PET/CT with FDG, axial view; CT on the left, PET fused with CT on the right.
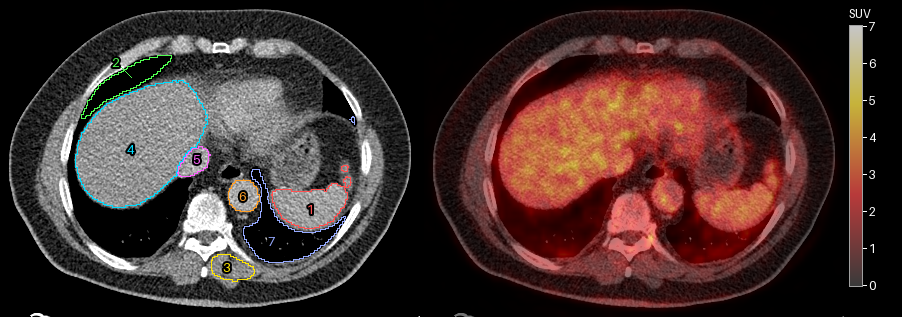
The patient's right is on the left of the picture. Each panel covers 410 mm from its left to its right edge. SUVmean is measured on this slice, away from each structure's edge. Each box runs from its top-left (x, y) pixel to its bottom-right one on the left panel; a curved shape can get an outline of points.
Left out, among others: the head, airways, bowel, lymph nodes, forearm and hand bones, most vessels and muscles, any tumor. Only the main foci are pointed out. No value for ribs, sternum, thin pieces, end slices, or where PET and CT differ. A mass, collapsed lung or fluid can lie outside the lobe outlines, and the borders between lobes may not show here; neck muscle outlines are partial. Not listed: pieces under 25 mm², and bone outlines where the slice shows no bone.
Level of the lung bases and upper abdomen.
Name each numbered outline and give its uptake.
1: spleen, SUVmean 3.1
2: right middle lobe, SUVmean 0.6
3: left deep back muscles, SUVmean 1.1
4: liver, SUVmean 3.3
5: inferior vena cava, SUVmean 3.0
6: aorta, SUVmean 2.6
7: left lower lobe, SUVmean 1.5
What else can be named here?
Right lower lobe: outline (72, 149) (77, 184) (92, 202) (103, 208) (118, 211) (139, 209) (177, 180) (191, 179) (187, 199) (167, 241) (151, 255) (124, 258) (107, 252) (87, 235) (75, 215) (67, 176) and (74, 116) to (90, 144); SUVmean 1.1
Left upper lobe: (323, 79) to (353, 118)
Stomach: (271, 132) to (319, 190); SUVmean 1.1
Myocardium: (244, 102) to (294, 158)
Right ventricle: (206, 77) to (283, 131); SUVmean 2.7
Right deep back muscles: (160, 253) to (199, 279); SUVmean 1.3
Sternum: (209, 43) to (230, 52)
Vertebrae (parts of three levels): (186, 194) to (225, 231) and (214, 239) to (225, 242) and (184, 240) to (225, 259) and (201, 268) to (207, 276)
Right ribs: (86, 63) to (114, 91) and (61, 129) to (71, 162) and (60, 180) to (73, 216) and (179, 224) to (187, 245) and outline (91, 246) (102, 249) (104, 253) (122, 259) (136, 267) (115, 267) (100, 258)
Left ribs: (343, 88) to (360, 118) and (361, 143) to (370, 173) and (323, 205) to (359, 252) and (224, 225) to (253, 262)